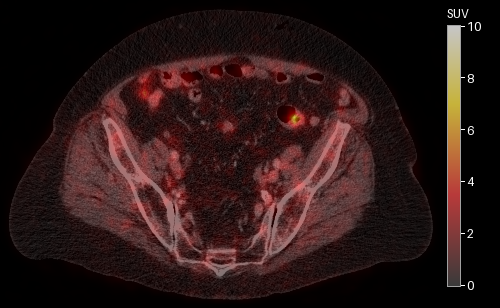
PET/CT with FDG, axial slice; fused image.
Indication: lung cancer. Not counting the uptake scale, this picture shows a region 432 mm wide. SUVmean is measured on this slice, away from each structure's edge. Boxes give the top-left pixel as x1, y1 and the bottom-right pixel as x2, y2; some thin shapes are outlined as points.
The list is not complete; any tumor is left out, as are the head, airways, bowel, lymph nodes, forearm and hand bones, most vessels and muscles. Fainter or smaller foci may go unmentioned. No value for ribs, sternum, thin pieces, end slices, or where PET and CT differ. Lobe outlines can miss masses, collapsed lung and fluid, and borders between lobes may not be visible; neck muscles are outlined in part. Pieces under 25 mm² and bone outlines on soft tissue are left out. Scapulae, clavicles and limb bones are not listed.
Pelvis.
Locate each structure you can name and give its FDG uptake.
| Structure | Location | Uptake |
|---|---|---|
| left iliac artery | x1=273 y1=159 x2=279 y2=169 | - |
| right iliac artery | x1=170 y1=151 x2=179 y2=160 | - |
| left iliac vein | x1=267 y1=170 x2=279 y2=183 | - |
| right iliac vein | x1=170 y1=161 x2=180 y2=172 | - |
| left gluteus maximus | outline 347,212 356,212 359,216 348,231 302,257 273,266 276,259 313,228 | SUVmean about 1.1 |
| right gluteus maximus | outline 67,191 94,199 125,216 162,244 171,261 167,263 153,257 131,241 76,215 67,206 64,198 | SUVmean about 1.0 |
| left gluteus medius | outline 361,147 365,147 371,156 368,195 359,203 330,212 304,226 310,208 349,172 | SUVmean about 1.1 |
| right gluteus medius | x1=66 y1=135 x2=134 y2=211 | SUVmean about 1.1 |
| left gluteus minimus | outline 349,135 356,138 357,147 348,166 339,178 320,192 318,190 321,185 337,167 344,139 | SUVmean about 1.0 |
| right gluteus minimus | outline 92,125 98,125 102,130 106,149 128,186 121,186 96,154 90,138 | SUVmean about 1.1 |
| left iliopsoas | x1=280 y1=125 x2=334 y2=187 | SUVmean about 1.5 |
| right iliopsoas | x1=119 y1=122 x2=166 y2=178 | SUVmean about 1.4 |
| left hip bone | outline 337,121 346,122 351,127 343,139 336,167 314,191 294,237 280,251 270,254 278,204 312,172 337,127 | SUVmean about 1.6 |
| right hip bone | outline 103,115 114,121 137,166 171,202 172,232 166,244 153,234 139,211 129,181 110,155 109,139 101,121 | SUVmean about 1.5 |
| sacrum | outline 175,204 182,227 198,252 229,247 234,248 238,255 249,251 252,236 260,231 261,221 272,205 274,211 266,244 268,254 262,263 236,264 222,275 216,275 211,267 200,261 176,260 172,246 175,244 | SUVmean about 1.1 |
There is also increased uptake at x1=290 y1=114 x2=300 y2=124 (peak SUV 7.3 in this picture), outside the named organs.